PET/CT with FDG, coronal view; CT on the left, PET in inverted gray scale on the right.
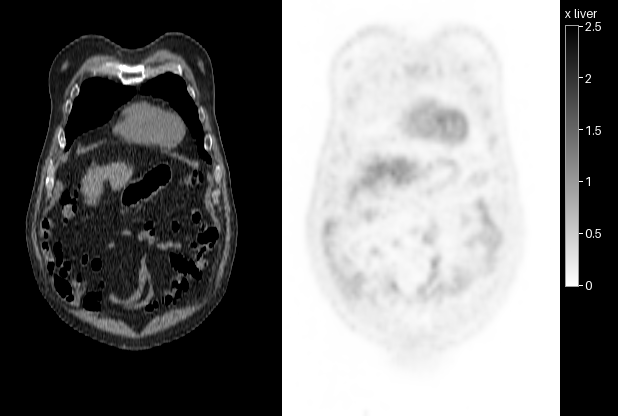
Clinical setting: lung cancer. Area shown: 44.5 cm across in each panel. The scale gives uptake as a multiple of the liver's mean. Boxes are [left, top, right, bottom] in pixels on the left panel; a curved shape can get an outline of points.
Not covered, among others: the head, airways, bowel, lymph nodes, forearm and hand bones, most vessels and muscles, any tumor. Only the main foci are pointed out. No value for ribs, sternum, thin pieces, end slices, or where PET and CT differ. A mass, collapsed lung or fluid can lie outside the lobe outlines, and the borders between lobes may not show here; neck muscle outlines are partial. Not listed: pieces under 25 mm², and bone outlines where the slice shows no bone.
The plane lies in the front part of the trunk.
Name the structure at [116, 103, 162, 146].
Right ventricle, about 0.6 x liver.
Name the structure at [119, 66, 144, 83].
Sternum.
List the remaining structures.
Upper lobe of the left lung: outline 167,72 182,78 186,93 196,106 198,121 202,128 202,146 207,155 210,156 211,162 207,162 204,156 200,155 197,143 199,138 193,137 192,131 187,122 184,121 179,109 174,108 172,103 168,99 164,99 163,96 142,93 143,84 151,81 152,78 156,78 157,75 166,75; about 0.1 x liver
Stomach with its contents: [120, 163, 172, 209]; about 0.2 x liver
Heart muscle: [156, 113, 185, 146]
Upper lobe of the right lung: [79, 78, 134, 96]; about 0.2 x liver
Liver: [80, 160, 132, 205]; mean uptake on this slice 0.7 times the whole liver's mean
Left ribs: [188, 88, 194, 96] and [205, 134, 211, 149]
Left ventricle: [164, 122, 179, 140]; about 0.7 x liver
Middle lobe of the right lung: [65, 91, 134, 149]; about 0.1 x liver
Right ribs: [72, 88, 78, 93] and [66, 103, 70, 105] and [59, 131, 63, 137]